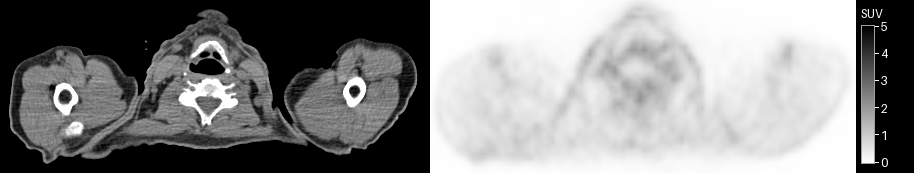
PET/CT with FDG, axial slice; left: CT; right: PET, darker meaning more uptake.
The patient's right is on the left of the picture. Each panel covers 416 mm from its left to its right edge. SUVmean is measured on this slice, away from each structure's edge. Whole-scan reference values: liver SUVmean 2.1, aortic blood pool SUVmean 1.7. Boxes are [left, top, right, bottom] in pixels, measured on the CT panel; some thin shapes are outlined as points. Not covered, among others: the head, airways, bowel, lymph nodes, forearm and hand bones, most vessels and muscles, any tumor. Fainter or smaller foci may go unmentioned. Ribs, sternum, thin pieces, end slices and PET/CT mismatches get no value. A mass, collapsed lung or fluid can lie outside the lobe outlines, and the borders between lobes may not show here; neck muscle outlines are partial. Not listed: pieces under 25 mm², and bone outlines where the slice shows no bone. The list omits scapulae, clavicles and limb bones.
Level of the middle cervical spine.
Left deep back muscles (part): [218, 118, 226, 126]. The cervical vertebra is at [179, 80, 236, 123], SUVmean 1.6.